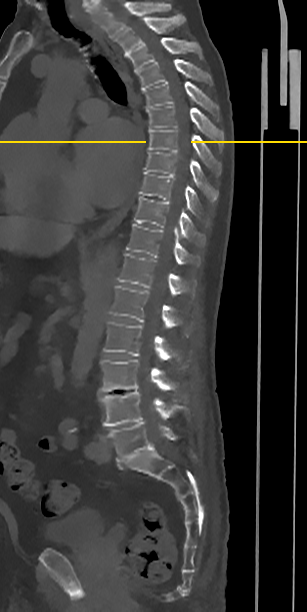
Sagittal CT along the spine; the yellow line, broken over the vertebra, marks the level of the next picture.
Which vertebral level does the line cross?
The line runs through the body of T7.
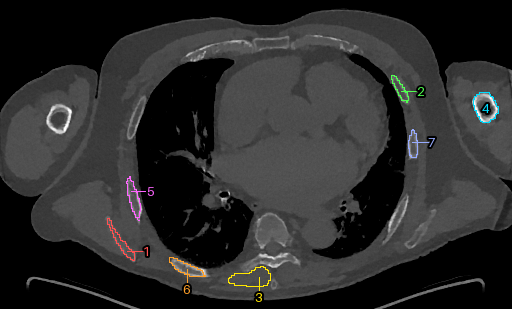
CT, axial slice, bone window.
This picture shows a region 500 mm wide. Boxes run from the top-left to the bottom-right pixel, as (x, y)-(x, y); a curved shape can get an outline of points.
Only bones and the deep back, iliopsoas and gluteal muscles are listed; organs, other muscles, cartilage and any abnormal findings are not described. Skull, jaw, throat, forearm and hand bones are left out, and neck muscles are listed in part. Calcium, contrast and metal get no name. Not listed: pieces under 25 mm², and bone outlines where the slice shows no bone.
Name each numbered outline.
1: right scapula
2: left rib 5
3: right paraspinal muscles
4: left humerus
5: right rib 6
6: right rib 7
7: left rib 6
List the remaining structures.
Part of T6: (271, 280)-(276, 288)
T7: (255, 213)-(288, 248) and (244, 252)-(297, 271)
Left rib 7: outline (406, 193) (408, 193) (408, 202) (404, 216) (391, 236) (383, 242) (388, 236) (392, 215)
Right rib 5: (127, 93)-(146, 137)
Sternum: (253, 35)-(289, 51)
Right humerus: (46, 103)-(71, 133)
Left scapula: (407, 211)-(433, 247)
Left paraspinal muscles: (280, 264)-(325, 285)